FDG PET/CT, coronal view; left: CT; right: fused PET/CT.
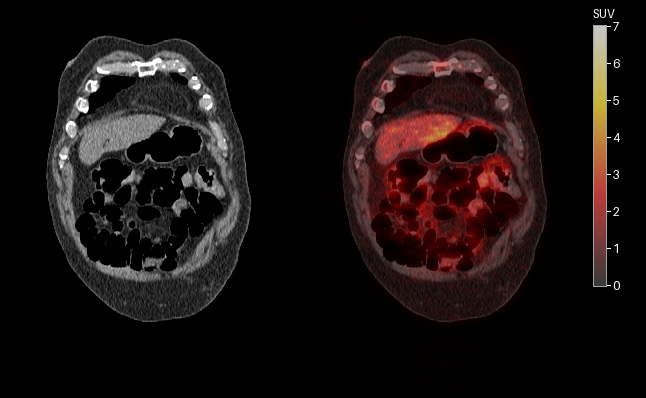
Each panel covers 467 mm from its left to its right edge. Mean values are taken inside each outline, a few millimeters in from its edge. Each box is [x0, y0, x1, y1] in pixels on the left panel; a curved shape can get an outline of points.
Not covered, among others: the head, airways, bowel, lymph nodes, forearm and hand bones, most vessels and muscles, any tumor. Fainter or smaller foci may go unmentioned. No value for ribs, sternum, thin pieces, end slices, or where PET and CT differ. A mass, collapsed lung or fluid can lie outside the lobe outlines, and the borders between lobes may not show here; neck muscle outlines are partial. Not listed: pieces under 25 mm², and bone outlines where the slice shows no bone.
The plane lies in the front part of the trunk.
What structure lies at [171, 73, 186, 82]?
Left upper lobe.
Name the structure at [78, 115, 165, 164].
Liver, SUVmean about 2.4.
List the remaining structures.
Stomach: [125, 124, 202, 162]; SUVmean about 0.4; within 1 cm of its outline or inside it: peak SUV 4.3 in this picture
Sternum: [136, 60, 155, 76]
Right middle lobe: [89, 77, 132, 110]; SUVmean about 0.4
Right ribs: [86, 81, 94, 91] and [76, 98, 84, 110] and [65, 122, 72, 129]